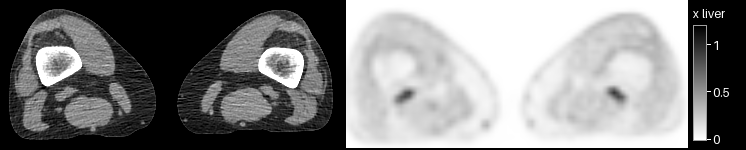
PET/CT with FDG, axial slice; CT on the left, PET in inverted gray scale on the right.
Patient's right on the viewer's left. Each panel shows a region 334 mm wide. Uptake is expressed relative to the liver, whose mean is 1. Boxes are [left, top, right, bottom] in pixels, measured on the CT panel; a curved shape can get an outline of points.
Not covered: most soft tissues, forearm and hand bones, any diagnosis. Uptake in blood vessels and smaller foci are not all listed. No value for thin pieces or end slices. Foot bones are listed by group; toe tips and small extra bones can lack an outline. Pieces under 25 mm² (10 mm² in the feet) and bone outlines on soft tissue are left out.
Thigh level.
Left femur, [258, 47, 303, 87], about 0.1 x liver. The right femur is at [36, 46, 81, 85], about 0.1 x liver.